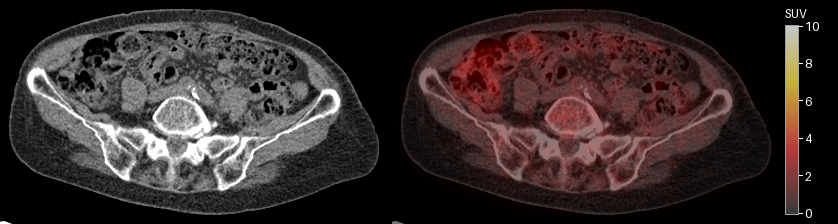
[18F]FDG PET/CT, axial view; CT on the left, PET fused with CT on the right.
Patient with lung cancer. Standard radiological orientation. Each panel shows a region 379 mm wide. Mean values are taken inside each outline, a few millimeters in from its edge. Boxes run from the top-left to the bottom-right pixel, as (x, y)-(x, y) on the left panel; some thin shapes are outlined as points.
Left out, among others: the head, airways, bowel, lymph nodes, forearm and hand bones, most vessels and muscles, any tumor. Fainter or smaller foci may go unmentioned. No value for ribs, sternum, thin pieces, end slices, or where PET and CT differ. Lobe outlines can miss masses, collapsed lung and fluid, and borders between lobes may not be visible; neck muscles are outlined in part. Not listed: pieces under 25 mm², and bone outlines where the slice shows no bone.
The slice passes through the pelvis.
| Structure | Location | Uptake |
|---|---|---|
| left common iliac artery | (191, 85)-(216, 105) | - |
| right common iliac artery | (179, 77)-(192, 88) | - |
| left common iliac vein | (171, 89)-(187, 96) | - |
| right common iliac vein | (148, 88)-(168, 102) | - |
| left deep back muscles | (177, 168)-(212, 191) | SUVmean about 1.0 |
| right deep back muscles | (136, 160)-(165, 187) | SUVmean about 0.9 |
| left gluteus maximus | (246, 163)-(282, 185) | SUVmean about 0.6 |
| right gluteus maximus | (69, 149)-(104, 171) | SUVmean about 0.6 |
| left gluteus medius | outline (323, 117) (330, 117) (332, 122) (321, 141) (267, 164) (258, 167) (253, 164) (263, 148) | SUVmean about 0.8 |
| right gluteus medius | outline (36, 97) (58, 106) (95, 135) (101, 153) (83, 147) (49, 124) (37, 108) | SUVmean about 0.8 |
| left iliacus | outline (308, 103) (312, 103) (309, 110) (293, 124) (267, 134) (245, 131) (245, 126) (261, 125) (279, 115) (292, 114) | SUVmean about 1.1 |
| left psoas | (219, 88)-(247, 116) | SUVmean about 1.2 |
| right psoas | (122, 79)-(145, 110) | SUVmean about 1.1 |
| right iliacus | outline (65, 95) (87, 106) (92, 112) (108, 115) (110, 119) (103, 121) (85, 116) (69, 104) | - |
| left ilium | outline (325, 88) (335, 89) (339, 97) (338, 108) (333, 113) (282, 133) (257, 148) (244, 176) (225, 190) (217, 188) (214, 169) (233, 155) (243, 137) (273, 137) (290, 128) (313, 107) | SUVmean about 1.0 |
| right ilium | outline (36, 65) (44, 69) (50, 84) (79, 114) (91, 122) (107, 123) (113, 128) (116, 141) (135, 160) (128, 171) (128, 181) (106, 164) (102, 143) (95, 131) (61, 105) (31, 91) (26, 79) (32, 66) | SUVmean about 1.0 |
| sacrum | outline (119, 126) (153, 132) (173, 159) (182, 156) (188, 146) (197, 141) (186, 136) (189, 132) (238, 135) (238, 142) (216, 158) (205, 155) (202, 159) (191, 159) (185, 156) (172, 166) (171, 173) (167, 156) (158, 151) (148, 153) (145, 145) (137, 150) (114, 133) | SUVmean about 1.2 |
| vertebra | (153, 97)-(215, 133) and (153, 152)-(159, 158) | SUVmean about 1.9 |